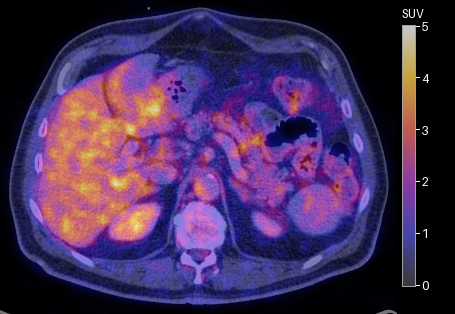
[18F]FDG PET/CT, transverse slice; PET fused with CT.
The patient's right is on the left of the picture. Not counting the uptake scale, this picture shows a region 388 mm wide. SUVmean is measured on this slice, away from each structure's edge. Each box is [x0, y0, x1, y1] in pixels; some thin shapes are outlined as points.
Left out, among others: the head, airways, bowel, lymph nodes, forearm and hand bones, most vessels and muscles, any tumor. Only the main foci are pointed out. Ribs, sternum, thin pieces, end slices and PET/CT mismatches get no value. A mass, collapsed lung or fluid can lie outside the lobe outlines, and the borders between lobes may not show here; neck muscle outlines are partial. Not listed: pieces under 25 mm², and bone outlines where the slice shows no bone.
Abdominal level.
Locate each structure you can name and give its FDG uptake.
Outlined structures:
- Left adrenal gland: [230, 179, 256, 200]
- Right adrenal gland: [140, 185, 159, 196]
- Left kidney: [251, 211, 281, 236]; SUVmean 2.1
- Right kidney: [108, 202, 159, 240]; SUVmean 3.1
- Liver: [39, 53, 172, 246] and [157, 151, 172, 158] and [157, 141, 164, 147]; SUVmean 2.9
- Pancreas: outline 197,113 211,117 224,114 236,122 239,131 242,130 240,125 249,128 258,141 256,147 262,154 262,163 273,165 277,171 286,171 283,181 289,182 292,190 284,193 283,200 273,204 267,198 257,198 256,188 248,183 250,177 245,170 248,156 240,143 238,130 219,126 211,120 209,129 203,129 198,138 188,138 187,121; SUVmean 1.9
- Spleen: [288, 184, 341, 233]; SUVmean 1.9
- Stomach: [156, 65, 202, 118]; SUVmean 1.4; within 1 cm of its outline or inside it: peak SUV 4.7 in this picture
- Aorta: [194, 176, 218, 200]; SUVmean 2.1
- Inferior vena cava: [150, 164, 176, 183]; SUVmean 1.8
- Portal and splenic vein: outline 213,133 227,134 235,142 239,164 246,171 246,180 240,180 234,175 227,153 214,140 and [108, 141, 141, 175]; SUVmean 1.9
- Left deep back muscles: [207, 262, 278, 287]; SUVmean 0.8
- Right deep back muscles: [123, 261, 192, 286]; SUVmean 0.9
- Vertebrae (parts of two levels): [176, 206, 226, 261] and [183, 259, 212, 283]
- Right ribs: [59, 68, 65, 92] and [39, 117, 47, 135] and [36, 153, 41, 170] and [30, 199, 41, 221] and [71, 251, 90, 264]
- Left ribs: [342, 99, 350, 116] and [353, 134, 361, 150] and [360, 188, 369, 209] and [305, 256, 321, 266]